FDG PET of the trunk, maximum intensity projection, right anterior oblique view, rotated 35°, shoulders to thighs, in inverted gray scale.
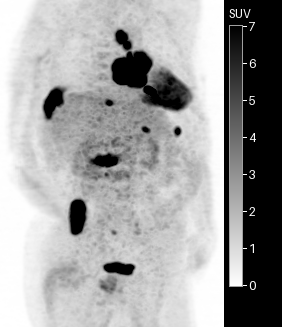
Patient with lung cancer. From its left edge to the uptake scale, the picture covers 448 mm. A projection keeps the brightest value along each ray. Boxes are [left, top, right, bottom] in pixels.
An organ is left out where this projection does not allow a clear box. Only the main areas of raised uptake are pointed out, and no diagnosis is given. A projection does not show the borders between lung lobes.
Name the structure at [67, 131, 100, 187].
Right kidney, peak SUV 4.0 in this picture.
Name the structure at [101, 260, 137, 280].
Urinary bladder, peak above SUV 7, the top of the scale.
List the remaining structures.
Left kidney: [126, 125, 167, 174]; peak above SUV 7, the top of the scale
Heart: [108, 60, 194, 113]; peak above SUV 7, the top of the scale
An area of increased uptake lies in the chest, left of the midline, covering [109, 49, 154, 89]; peak above SUV 7, the top of the scale. A focus of increased uptake lies over a left rib, at [141, 85, 156, 95]; peak above SUV 7, the top of the scale. An area of increased uptake lies over the right hip bone, covering [67, 198, 87, 236]; peak above SUV 7, the top of the scale. A focus of increased uptake lies in the chest, near the midline, at [113, 28, 129, 46]; peak above SUV 7, the top of the scale. An area of increased uptake lies in the lower chest or upper abdomen, right of the midline, covering [42, 85, 68, 120]; peak above SUV 7, the top of the scale. Increased uptake over the spine covers [87, 151, 122, 168] (peak above SUV 7, the top of the scale).
Further areas of uptake project over the abdomen or pelvis at [110, 136, 119, 147] and [99, 284, 109, 291]; brightest of these: peak SUV 5.1 in this picture.